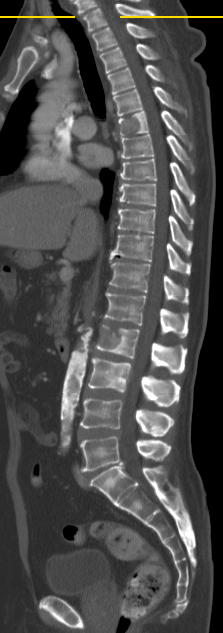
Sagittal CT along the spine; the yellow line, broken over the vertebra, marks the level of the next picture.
The slice is at T1.
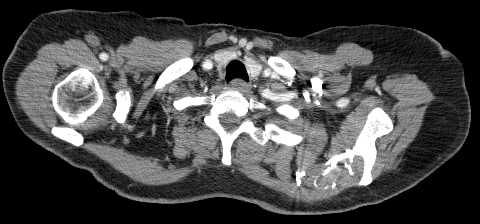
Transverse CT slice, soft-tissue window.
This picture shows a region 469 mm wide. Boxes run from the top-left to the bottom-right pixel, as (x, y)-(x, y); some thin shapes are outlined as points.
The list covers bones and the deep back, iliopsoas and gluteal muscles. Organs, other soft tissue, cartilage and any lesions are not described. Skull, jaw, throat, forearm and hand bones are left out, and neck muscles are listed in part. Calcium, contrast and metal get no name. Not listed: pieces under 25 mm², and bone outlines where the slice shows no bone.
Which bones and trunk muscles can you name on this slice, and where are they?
On this slice:
T1 vertebra: outline (228, 92) (242, 95) (248, 103) (247, 113) (223, 111) (214, 116) (229, 134) (241, 124) (248, 131) (241, 131) (234, 138) (230, 146) (230, 164) (224, 164) (220, 135) (204, 122) (204, 117) (214, 116) (211, 109) (215, 100)
Part of T2: (243, 121)-(267, 143)
Left 1st rib: (276, 105)-(298, 118)
Left 2nd rib: (265, 124)-(301, 144)
Right 1st rib: (174, 97)-(205, 110)
Left clavicle: (268, 57)-(295, 77)
Right clavicle: (154, 58)-(192, 91)
Right humerus: (51, 68)-(103, 124)
Left scapula: outline (376, 108) (389, 117) (392, 127) (374, 142) (376, 156) (371, 180) (366, 184) (360, 182) (364, 166) (360, 157) (352, 160) (349, 171) (340, 162) (322, 172) (330, 160) (353, 145) (369, 113)
Right scapula: (111, 92)-(129, 126) and (53, 125)-(82, 145)
Left deep back muscles: (234, 137)-(262, 167)
Right deep back muscles: (192, 128)-(217, 157)